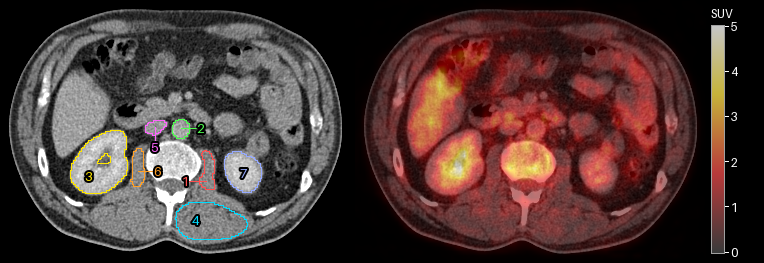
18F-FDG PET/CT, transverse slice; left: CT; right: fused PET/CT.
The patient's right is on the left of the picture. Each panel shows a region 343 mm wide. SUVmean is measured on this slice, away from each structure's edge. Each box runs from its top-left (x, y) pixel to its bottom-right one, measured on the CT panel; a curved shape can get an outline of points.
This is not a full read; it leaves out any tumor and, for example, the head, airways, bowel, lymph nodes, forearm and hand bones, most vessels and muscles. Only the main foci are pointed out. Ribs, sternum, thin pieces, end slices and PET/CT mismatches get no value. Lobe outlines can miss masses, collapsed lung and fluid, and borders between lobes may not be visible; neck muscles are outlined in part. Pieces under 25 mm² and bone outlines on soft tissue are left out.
Abdomen.
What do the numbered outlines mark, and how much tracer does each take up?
1: left psoas, SUVmean 0.9
2: aorta, SUVmean 1.6
3: right kidney, SUVmean 2.4
4: left deep back muscles, SUVmean 0.8
5: inferior vena cava
6: right psoas, SUVmean 0.9
7: left kidney, SUVmean 1.7
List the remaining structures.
Liver: (51, 71) to (109, 156); SUVmean 2.2
Pancreas: (145, 97) to (178, 116); SUVmean 1.3
Right deep back muscles: (93, 199) to (163, 236); SUVmean 0.8
Vertebra: (145, 140) to (200, 181) and (158, 190) to (184, 224); SUVmean 2.7
Right ribs: (38, 148) to (47, 175) and (65, 196) to (81, 204)
Left ribs: (310, 116) to (321, 132) and (301, 171) to (311, 190) and (256, 208) to (275, 215)
On PET there is increased uptake at (97, 151) to (110, 176), in or next to the right kidney (peak above SUV 5, the top of the scale).